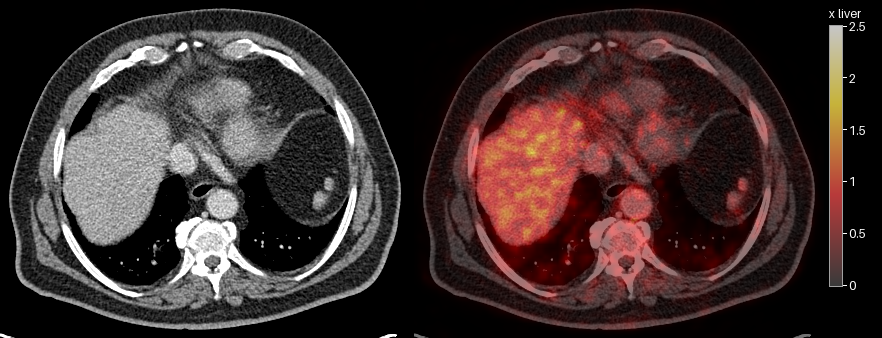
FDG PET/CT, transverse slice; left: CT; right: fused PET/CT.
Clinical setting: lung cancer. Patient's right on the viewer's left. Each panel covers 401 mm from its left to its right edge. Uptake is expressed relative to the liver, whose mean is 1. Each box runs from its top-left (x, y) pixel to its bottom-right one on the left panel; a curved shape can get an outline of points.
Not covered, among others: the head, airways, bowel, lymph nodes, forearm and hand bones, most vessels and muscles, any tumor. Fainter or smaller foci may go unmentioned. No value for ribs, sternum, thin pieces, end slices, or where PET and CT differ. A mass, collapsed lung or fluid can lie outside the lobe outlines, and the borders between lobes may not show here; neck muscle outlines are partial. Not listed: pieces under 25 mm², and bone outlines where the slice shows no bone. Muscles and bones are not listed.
Lower chest and upper abdomen.
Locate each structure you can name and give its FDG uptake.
[{"structure": "liver", "location": "(63, 105) to (169, 242)", "uptake": "mean uptake on this slice 1.0 times the whole liver's mean"}, {"structure": "left lower lobe", "location": "(240, 167) to (344, 270)", "uptake": "mean uptake 0.2 times the liver's"}, {"structure": "right lower lobe", "location": "(65, 176) to (187, 286)", "uptake": "mean uptake 0.4 times the liver's"}, {"structure": "right middle lobe", "location": "(71, 94) to (98, 133)"}, {"structure": "spleen", "location": "(314, 193) to (326, 206)"}, {"structure": "myocardium", "location": "(216, 105) to (264, 166)", "uptake": "mean uptake 0.4 times the liver's"}, {"structure": "right ventricle", "location": "(179, 77) to (252, 129)", "uptake": "mean uptake 0.4 times the liver's"}, {"structure": "aorta", "location": "(206, 190) to (238, 218)", "uptake": "mean uptake 0.6 times the liver's"}, {"structure": "inferior vena cava", "location": "(166, 143) to (195, 175)", "uptake": "mean uptake 0.5 times the liver's"}]